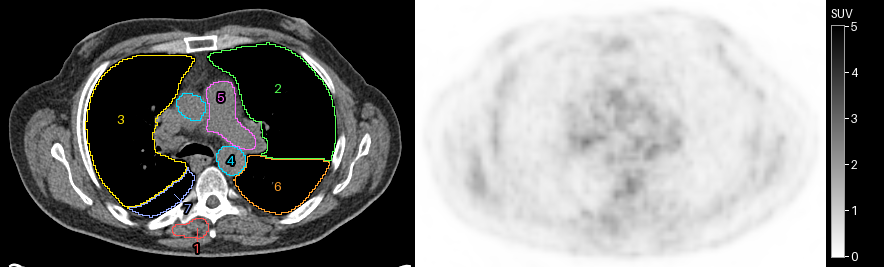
PET/CT with FDG, axial view; CT on the left, PET in inverted gray scale on the right.
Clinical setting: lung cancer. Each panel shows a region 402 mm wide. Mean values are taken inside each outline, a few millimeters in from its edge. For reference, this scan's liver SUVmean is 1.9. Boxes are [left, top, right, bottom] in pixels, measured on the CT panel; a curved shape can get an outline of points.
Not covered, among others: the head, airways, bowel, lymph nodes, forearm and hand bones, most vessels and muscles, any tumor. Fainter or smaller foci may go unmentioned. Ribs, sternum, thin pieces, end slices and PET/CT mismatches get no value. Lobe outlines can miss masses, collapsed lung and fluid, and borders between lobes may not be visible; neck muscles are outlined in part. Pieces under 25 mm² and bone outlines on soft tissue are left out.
Thoracic level.
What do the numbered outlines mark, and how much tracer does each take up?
1: right paraspinal muscles, mean SUV 1.2
2: upper lobe of the left lung, mean SUV 0.4, well below the liver
3: upper lobe of the right lung, mean SUV 0.5, well below the liver
4: aorta, mean SUV 1.2, below the liver
5: pulmonary artery, mean SUV 1.2, below the liver
6: lower lobe of the left lung, mean SUV 0.5, well below the liver
7: lower lobe of the right lung
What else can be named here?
Left paraspinal muscles: [218, 216, 261, 235]; mean SUV 0.8
Left scapula: outline 365,135 368,135 370,139 367,152 354,162 347,184 339,191 334,192 336,186 347,178 350,165 356,157
Right scapula: outline 57,143 63,149 73,183 90,199 91,203 85,202 74,189 66,166 52,155 51,149
Sternum: [183, 35, 219, 51]
Vertebrae (parts of two levels): [179, 167, 246, 223] and [210, 229, 215, 235]; mean SUV 1.6
Right ribs: outline 104,64 92,87 84,115 84,137 98,186 87,171 79,148 78,110 85,86 and outline 192,193 193,197 180,205 181,210 174,217 172,223 155,228 150,226 155,219 182,203 and [109, 206, 132, 225]
Left ribs: [303, 53, 334, 92] and [332, 136, 345, 171] and [230, 190, 235, 197] and outline 316,196 320,196 317,205 297,222 279,222